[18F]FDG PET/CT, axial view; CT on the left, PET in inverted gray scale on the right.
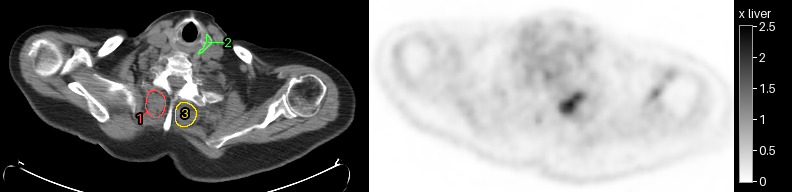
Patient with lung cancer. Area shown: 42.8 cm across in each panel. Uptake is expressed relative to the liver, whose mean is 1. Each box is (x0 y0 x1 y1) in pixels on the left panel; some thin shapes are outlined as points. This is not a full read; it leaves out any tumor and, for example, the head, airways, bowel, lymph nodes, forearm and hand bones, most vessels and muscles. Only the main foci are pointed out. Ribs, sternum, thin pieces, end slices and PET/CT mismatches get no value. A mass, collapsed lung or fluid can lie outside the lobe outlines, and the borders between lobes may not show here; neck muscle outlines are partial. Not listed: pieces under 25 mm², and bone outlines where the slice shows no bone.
The slice passes through the lower neck.
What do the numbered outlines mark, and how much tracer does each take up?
1: right paraspinal muscles (part), about 0.4 x liver
2: left lobe of the thyroid
3: left paraspinal muscles (part), about 0.4 x liver
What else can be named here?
Right lobe of the thyroid: (167 30 173 43)
Left clavicle: (235 48 252 64)
Right clavicle: (97 38 120 57)
Left humerus: (284 75 325 116); about 0.2 x liver
Right humerus: (30 40 62 75); about 0.2 x liver
Left scapula: outline 282,95 284,105 293,116 280,114 259,129 253,128 217,145 224,135 261,123 269,103; about 0.5 x liver
Right scapula: outline 72,82 80,84 101,105 107,114 106,119 100,120 90,111 87,100 69,88 68,84 and (62 49 91 72) and (107 84 129 98)
Vertebrae (parts of three levels): (160 52 191 68) and outline 168,65 180,71 190,69 191,77 201,80 201,84 187,89 183,96 178,94 186,83 181,75 169,74 166,77 170,92 154,84 156,75 150,69 156,67 165,71 and (184 89 204 106) and (164 107 171 130)
Left rib: (203 92 219 102)
Focal uptake in the lower neck, left of the midline, next to the left paraspinal muscles and the spine, at (191 99 208 113): up to 2.2 x liver. Uptake next to a vertebra can come from degenerative change or muscle, though infection, inflammation or a tumor can look alike.